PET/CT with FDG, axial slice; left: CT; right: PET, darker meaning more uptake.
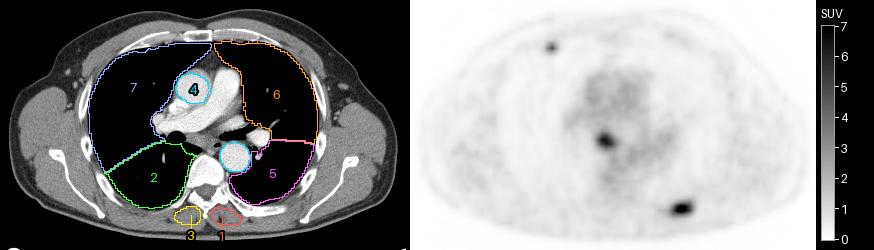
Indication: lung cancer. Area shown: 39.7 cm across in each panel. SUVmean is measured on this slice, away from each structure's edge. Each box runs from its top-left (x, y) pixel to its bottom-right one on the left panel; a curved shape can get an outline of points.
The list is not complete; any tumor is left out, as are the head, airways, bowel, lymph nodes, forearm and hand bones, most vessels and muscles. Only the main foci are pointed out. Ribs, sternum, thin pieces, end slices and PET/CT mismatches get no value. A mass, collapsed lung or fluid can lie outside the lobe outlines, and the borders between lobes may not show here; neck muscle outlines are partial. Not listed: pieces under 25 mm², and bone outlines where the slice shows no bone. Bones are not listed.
Chest.
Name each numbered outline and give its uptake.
1: left deep back muscles, SUVmean about 0.8
2: right lower lobe, SUVmean about 0.6
3: right deep back muscles, SUVmean about 0.9
4: aorta, SUVmean about 1.8
5: left lower lobe, SUVmean about 0.7
6: left upper lobe, SUVmean about 0.5
7: right upper lobe, SUVmean about 0.4
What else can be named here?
Pulmonary artery: outline (221, 68) (233, 69) (239, 75) (236, 94) (227, 110) (199, 130) (163, 130) (163, 121) (187, 114) (208, 99) (212, 78) and (254, 131) to (270, 145); SUVmean about 1.9
There is a focus of increased uptake at the edge of a left rib (peak over SUV 7, where the scale ends), at (262, 202) to (282, 214). Focal uptake in the chest, near the midline, next to the pulmonary artery, at (187, 134) to (206, 149): peak SUV 6.3 in this picture.